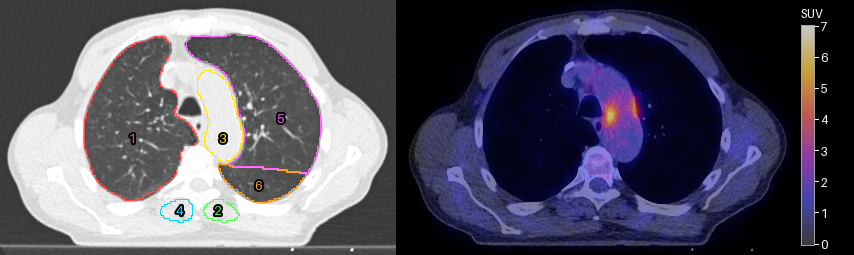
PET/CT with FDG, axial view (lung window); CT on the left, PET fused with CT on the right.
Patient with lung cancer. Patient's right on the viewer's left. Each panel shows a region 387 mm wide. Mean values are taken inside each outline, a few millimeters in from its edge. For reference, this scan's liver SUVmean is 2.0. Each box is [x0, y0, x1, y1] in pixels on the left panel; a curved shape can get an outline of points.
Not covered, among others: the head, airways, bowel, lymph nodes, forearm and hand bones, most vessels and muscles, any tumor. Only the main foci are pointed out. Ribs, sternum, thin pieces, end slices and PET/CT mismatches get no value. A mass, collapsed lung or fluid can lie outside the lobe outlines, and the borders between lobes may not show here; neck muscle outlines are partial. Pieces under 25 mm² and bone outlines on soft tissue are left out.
The slice passes through the chest.
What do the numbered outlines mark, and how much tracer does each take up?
1: right upper lobe, SUVmean 0.4, well below the liver
2: left deep back muscles, SUVmean 0.8
3: aorta, SUVmean 1.9 away from the foci, similar to the liver
4: right deep back muscles, SUVmean 1.0
5: left upper lobe, SUVmean 0.4, well below the liver
6: left lower lobe, SUVmean 0.4, well below the liver
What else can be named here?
Left scapula: outline 351,146 355,146 359,150 359,157 337,171 306,204 307,198 331,172 345,161 347,151
Right scapula: outline 52,167 61,169 63,178 76,200 107,226 118,231 103,232 98,220 75,202 62,184 48,178 47,170
Sternum: [176, 17, 211, 33]
Vertebrae (parts of two levels): [186, 146, 208, 155] and outline 207,155 212,164 211,186 205,178 195,175 189,179 188,188 195,193 214,189 219,195 209,198 199,208 185,195 177,195 167,202 164,196 170,190 182,187 186,180 183,169 186,156 199,161; SUVmean 1.6
Right ribs: [112, 32, 143, 58] and [75, 121, 82, 146] and [158, 168, 182, 195] and [83, 170, 95, 191] and [109, 203, 143, 214]
Left ribs: [243, 27, 260, 35] and [309, 79, 323, 103] and [321, 130, 329, 151] and [215, 170, 219, 179] and [303, 170, 319, 189] and [236, 197, 288, 214]
There is a focus of increased uptake at the edge of the aorta (peak SUV 6.4 in this picture), at [201, 105, 216, 126]. There is a focus of increased uptake in the aorta (peak SUV 4.8 in this picture), at [232, 102, 237, 113].